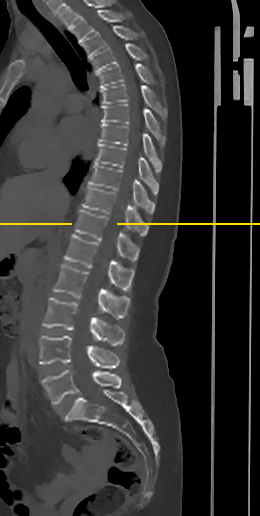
Sagittal CT along the spine; the yellow line, broken over the vertebra, marks the level of the next picture.
The line crosses the T12 vertebral body.
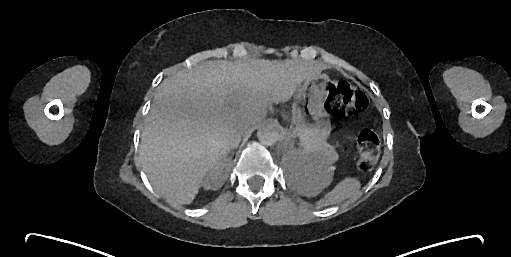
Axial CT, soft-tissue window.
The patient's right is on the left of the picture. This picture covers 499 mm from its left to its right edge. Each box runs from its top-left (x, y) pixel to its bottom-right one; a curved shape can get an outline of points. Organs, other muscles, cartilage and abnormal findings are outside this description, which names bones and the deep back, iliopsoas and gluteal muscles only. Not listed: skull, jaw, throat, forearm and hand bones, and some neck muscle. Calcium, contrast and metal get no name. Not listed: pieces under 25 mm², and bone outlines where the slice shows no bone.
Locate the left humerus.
At (472, 99) to (492, 118).
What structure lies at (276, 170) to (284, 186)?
Left rib 12.
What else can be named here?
Left rib 7: (370, 83) to (378, 94)
Left paraspinal muscles: (260, 198) to (307, 224)
Right rib 10: (140, 172) to (152, 191)
Left rib 8: (384, 109) to (389, 119)
Right rib 8: (143, 101) to (149, 114)
Right paraspinal muscles: (208, 197) to (249, 225)
Left rib 11: (313, 208) to (336, 216)
Right rib 7: (153, 74) to (161, 85)
Left rib 10: (365, 169) to (381, 191)
Right humerus: (43, 99) to (62, 119)
Part of T11: (240, 191) to (270, 216)
T12: (234, 142) to (279, 196)
Right rib 11: (185, 209) to (206, 216)
Left rib 9: (388, 134) to (392, 148)
Right rib 9: (134, 131) to (138, 150)